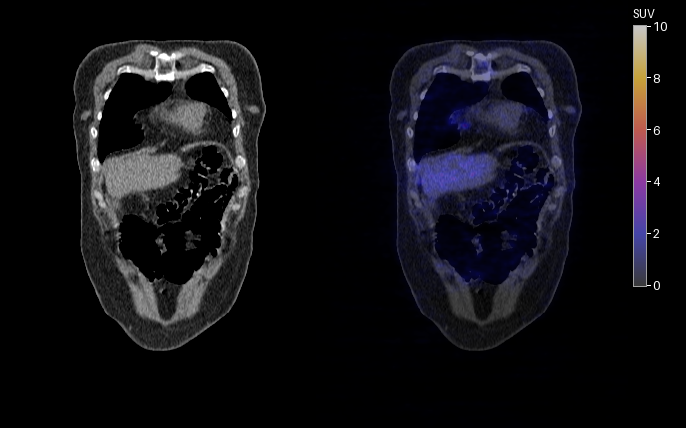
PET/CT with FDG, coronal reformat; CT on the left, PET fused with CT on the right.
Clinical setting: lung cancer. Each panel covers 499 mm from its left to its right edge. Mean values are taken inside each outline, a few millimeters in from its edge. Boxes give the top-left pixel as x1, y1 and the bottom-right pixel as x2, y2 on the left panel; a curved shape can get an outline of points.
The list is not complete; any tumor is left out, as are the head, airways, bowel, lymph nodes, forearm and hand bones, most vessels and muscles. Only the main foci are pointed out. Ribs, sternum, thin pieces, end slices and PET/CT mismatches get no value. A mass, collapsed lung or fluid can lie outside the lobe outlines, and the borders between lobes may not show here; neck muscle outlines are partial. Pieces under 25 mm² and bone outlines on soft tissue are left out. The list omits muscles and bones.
The plane lies in the front part of the trunk.
[{"structure": "gallbladder", "location": "x1=112 y1=199 x2=117 y2=205"}, {"structure": "liver", "location": "x1=102 y1=152 x2=178 y2=198", "uptake": "mean SUV 1.6"}, {"structure": "middle lobe of the right lung", "location": "outline 167,92 166,97 151,100 146,106 136,108 135,112 130,116 129,123 139,128 139,132 142,133 142,138 139,142 128,147 112,149 107,152 103,159 98,159 97,148 100,122 106,103 125,103 133,99 157,98 158,96 164,96", "uptake": "mean SUV 0.3"}, {"structure": "upper lobe of the left lung", "location": "x1=185 y1=71 x2=231 y2=119", "uptake": "mean SUV 0.2"}, {"structure": "upper lobe of the right lung", "location": "x1=106 y1=73 x2=170 y2=102", "uptake": "mean SUV 0.5"}, {"structure": "heart muscle", "location": "x1=190 y1=101 x2=205 y2=117"}, {"structure": "right ventricle", "location": "x1=159 y1=105 x2=199 y2=130", "uptake": "mean SUV 0.8"}]